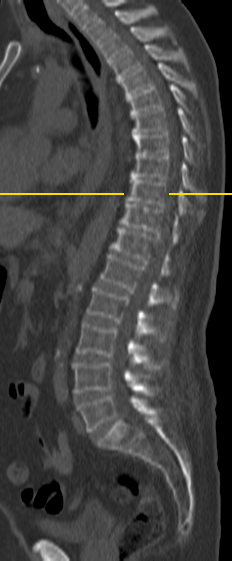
The yellow line on this side view shows where the following axial slice lies.
The slice is at T10.
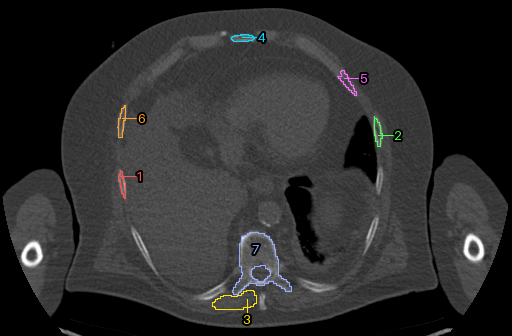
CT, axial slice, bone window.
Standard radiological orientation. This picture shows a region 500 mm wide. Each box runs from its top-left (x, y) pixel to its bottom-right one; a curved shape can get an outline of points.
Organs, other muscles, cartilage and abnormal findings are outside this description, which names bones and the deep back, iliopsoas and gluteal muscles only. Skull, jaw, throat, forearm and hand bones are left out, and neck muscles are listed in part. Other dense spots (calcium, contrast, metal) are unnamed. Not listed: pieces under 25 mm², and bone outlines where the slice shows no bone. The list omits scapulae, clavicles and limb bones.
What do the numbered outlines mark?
1: right 8th rib
2: left 7th rib
3: right deep back muscles
4: sternum
5: left 6th rib
6: right 7th rib
7: T10 vertebra
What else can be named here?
Part of T9: (259, 293) to (266, 309)
Left 8th rib: (377, 167) to (382, 193)
Left 9th rib: (363, 218) to (377, 255)
Left 10th rib: (298, 278) to (335, 291)
Right 9th rib: (132, 228) to (157, 275)
Right 10th rib: (197, 282) to (225, 298)
Left deep back muscles: (268, 287) to (313, 307)